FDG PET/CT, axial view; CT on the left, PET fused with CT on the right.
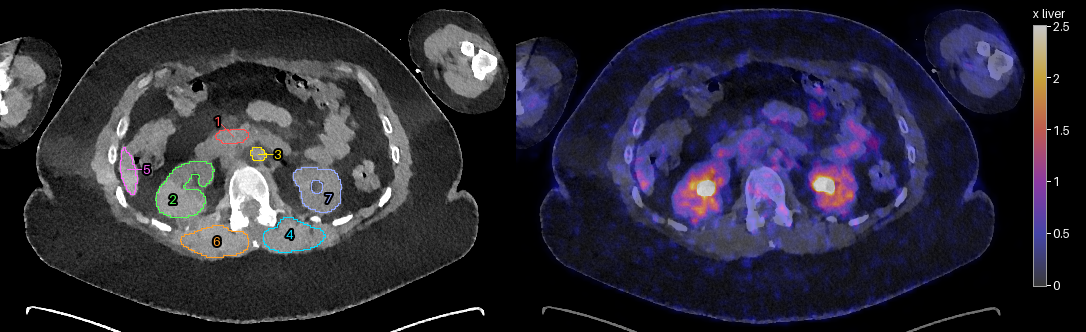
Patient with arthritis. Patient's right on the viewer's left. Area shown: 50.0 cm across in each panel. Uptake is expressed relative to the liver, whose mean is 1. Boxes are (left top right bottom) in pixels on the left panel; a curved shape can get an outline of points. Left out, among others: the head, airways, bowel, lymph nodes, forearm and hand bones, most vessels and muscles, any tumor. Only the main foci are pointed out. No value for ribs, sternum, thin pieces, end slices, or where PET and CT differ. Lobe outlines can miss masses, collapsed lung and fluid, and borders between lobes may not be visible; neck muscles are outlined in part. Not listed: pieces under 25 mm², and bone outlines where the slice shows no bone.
Abdomen.
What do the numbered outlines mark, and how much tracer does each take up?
1: pancreas, mean uptake 0.6 times the liver's
2: right kidney, mean uptake 1.4 times the liver's
3: aorta
4: left deep back muscles, mean uptake 0.2 times the liver's
5: liver
6: right deep back muscles, mean uptake 0.1 times the liver's
7: left kidney, mean uptake 1.6 times the liver's
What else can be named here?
Inferior vena cava: (221 149 237 163)
Right psoas: (221 196 228 207)
Right humerus: (0 97 6 112)
Vertebrae (parts of two levels): (226 167 286 231) and (215 216 221 221) and (239 218 246 226); mean uptake 0.6 times the liver's
Right ribs: (117 119 126 135) and (109 147 116 163) and (117 187 126 207) and (152 221 171 230)
Left ribs: (383 117 391 132) and (392 147 399 163) and (378 188 390 206) and (332 214 351 226) and (309 216 319 221)
Increased uptake in or close to the left kidney lies at (297 176 318 194); peak above 2.5 times the liver's mean, the top of the scale. On PET there is increased uptake at (181 180 198 197), in or next to the right kidney (peak above 2.5 times the liver's mean, the top of the scale).